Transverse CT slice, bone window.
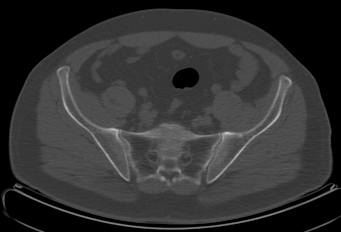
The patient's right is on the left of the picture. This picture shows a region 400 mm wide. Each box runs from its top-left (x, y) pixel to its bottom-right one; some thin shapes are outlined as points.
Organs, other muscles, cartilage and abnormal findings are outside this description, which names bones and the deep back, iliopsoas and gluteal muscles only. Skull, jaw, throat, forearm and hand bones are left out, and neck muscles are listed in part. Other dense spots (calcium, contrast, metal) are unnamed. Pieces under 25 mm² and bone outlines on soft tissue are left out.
Pelvic level.
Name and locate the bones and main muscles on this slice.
Left ilium: outline (282, 75) (290, 79) (291, 84) (285, 93) (277, 119) (252, 139) (218, 177) (207, 182) (209, 162) (220, 143) (221, 134) (225, 131) (243, 132) (256, 125) (272, 106). Right ilium at outline (63, 66) (68, 67) (69, 90) (81, 112) (96, 124) (119, 131) (118, 136) (127, 150) (128, 180) (119, 174) (91, 134) (66, 111) (56, 75) (57, 70). Sacrum: (119, 124) to (220, 184). Left deep back muscles at (175, 181) to (193, 193). Right deep back muscles: (139, 179) to (164, 192). Left gluteus maximus: (207, 158) to (296, 201). Right gluteus maximus: (42, 149) to (128, 199). Left gluteus medius: outline (295, 93) (300, 95) (304, 108) (303, 130) (298, 143) (289, 150) (234, 169) (233, 165) (242, 155) (284, 124). Right gluteus medius at outline (43, 88) (46, 88) (60, 120) (101, 153) (101, 163) (93, 163) (49, 145) (41, 138) (37, 127) (37, 106). Left gluteus minimus at (259, 106) to (287, 138). Right gluteus minimus at outline (53, 81) (58, 87) (60, 102) (65, 111) (84, 133) (70, 127) (58, 116) (51, 94). Left iliopsoas at (211, 82) to (277, 131). Right iliopsoas at (71, 82) to (133, 126).